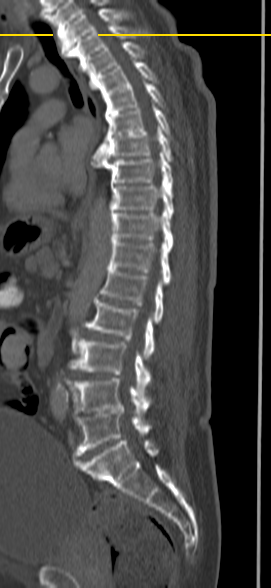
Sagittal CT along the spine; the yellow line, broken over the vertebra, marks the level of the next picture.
Level: T2.
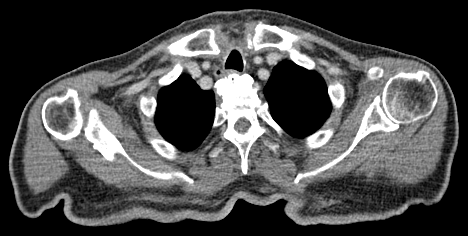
Axial CT, soft-tissue window.
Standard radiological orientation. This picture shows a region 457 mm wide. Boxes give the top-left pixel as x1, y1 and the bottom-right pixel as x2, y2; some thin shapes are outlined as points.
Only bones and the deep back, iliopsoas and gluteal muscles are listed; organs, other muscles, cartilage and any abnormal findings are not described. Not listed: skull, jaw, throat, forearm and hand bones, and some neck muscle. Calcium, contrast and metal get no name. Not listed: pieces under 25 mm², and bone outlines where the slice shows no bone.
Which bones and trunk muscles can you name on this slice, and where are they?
| Structure | Location |
|---|---|
| T2 | x1=217 y1=74 x2=259 y2=109 |
| part of T3 | outline 249,110 254,111 259,126 268,132 261,133 251,142 247,170 243,172 240,150 223,134 228,129 229,111 |
| part of T4 | x1=269 y1=143 x2=276 y2=149 |
| left rib 1 | x1=291 y1=51 x2=313 y2=69 |
| left rib 2 | x1=329 y1=85 x2=344 y2=106 |
| left rib 3 | x1=306 y1=131 x2=331 y2=147 and x1=259 y1=104 x2=280 y2=131 |
| right rib 1 | x1=160 y1=67 x2=180 y2=84 |
| right rib 2 | x1=141 y1=99 x2=156 y2=115 |
| right rib 3 | x1=152 y1=140 x2=176 y2=158 and x1=214 y1=108 x2=224 y2=125 |
| left clavicle | x1=249 y1=24 x2=301 y2=49 |
| right clavicle | x1=167 y1=29 x2=219 y2=55 |
| left humerus | x1=381 y1=71 x2=437 y2=123 |
| right humerus | x1=42 y1=89 x2=86 y2=139 |
| left scapula | outline 377,96 386,115 398,126 369,133 340,160 296,182 299,174 330,163 351,145 364,111 and x1=368 y1=68 x2=382 y2=77 |
| right scapula | outline 92,110 135,163 153,172 181,172 190,181 176,176 172,179 154,176 121,154 112,161 106,158 85,136 84,126 |
| left paraspinal muscles | x1=251 y1=140 x2=279 y2=169 |
| right paraspinal muscles | x1=209 y1=142 x2=239 y2=175 |